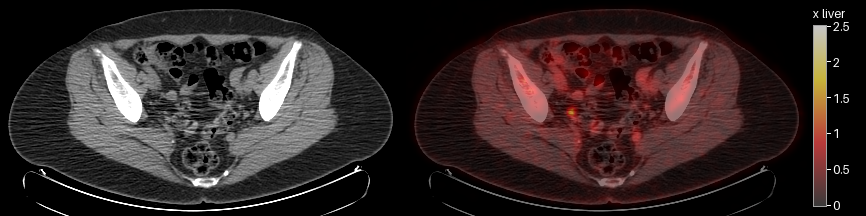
PET/CT with FDG, axial view; CT on the left, PET fused with CT on the right.
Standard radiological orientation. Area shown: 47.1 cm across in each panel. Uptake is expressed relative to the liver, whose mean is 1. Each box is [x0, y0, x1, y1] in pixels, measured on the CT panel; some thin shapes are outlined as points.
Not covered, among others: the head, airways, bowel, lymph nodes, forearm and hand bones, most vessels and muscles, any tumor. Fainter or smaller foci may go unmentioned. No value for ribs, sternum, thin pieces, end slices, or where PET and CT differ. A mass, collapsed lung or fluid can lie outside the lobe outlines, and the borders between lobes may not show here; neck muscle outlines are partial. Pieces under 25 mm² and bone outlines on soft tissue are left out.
Pelvic level.
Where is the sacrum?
At [182, 174, 218, 186] and [222, 171, 227, 177].
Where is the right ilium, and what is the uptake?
Outline 96,49 113,63 122,79 137,94 141,104 137,120 128,119 118,108; mean uptake 0.7 times the liver's.
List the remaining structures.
Left gluteus medius: [278, 52, 330, 127]; mean uptake 0.3 times the liver's
Left external iliac vein: [238, 84, 250, 93]
Left gluteus maximus: outline 323,107 333,116 333,124 326,133 244,179 235,180 231,177 247,155; mean uptake 0.3 times the liver's
Right gluteus minimus: outline 89,58 97,63 107,92 120,115 107,110 94,90 86,65; mean uptake 0.4 times the liver's
Left gluteus minimus: outline 305,50 312,55 304,83 292,102 284,107 294,80 296,59; mean uptake 0.2 times the liver's
Left iliopsoas: outline 287,43 291,45 291,50 268,84 260,91 251,88 245,81 247,73 259,69; mean uptake 0.3 times the liver's
Right external iliac artery: [145, 67, 158, 84]
Right iliopsoas: outline 105,49 112,51 146,76 147,84 141,93 137,93 130,86 106,57 103,52; mean uptake 0.4 times the liver's
Left ilium: outline 295,42 299,42 300,46 294,58 288,89 274,115 265,120 259,109 260,98 276,77; mean uptake 0.6 times the liver's
Right gluteus medius: [68, 61, 104, 121] and [118, 128, 126, 132]; mean uptake 0.4 times the liver's
Right external iliac vein: [148, 79, 156, 90]
Right gluteus maximus: outline 74,110 107,131 155,152 178,180 170,181 151,174 116,160 85,143 73,132 70,125; mean uptake 0.3 times the liver's